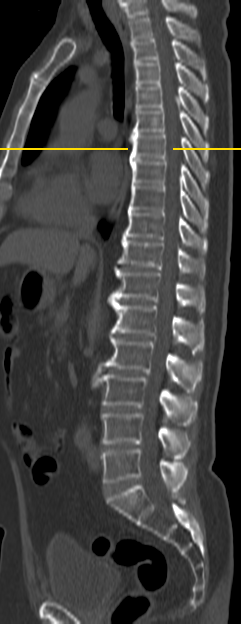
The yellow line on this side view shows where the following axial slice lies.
The slice is at T7.
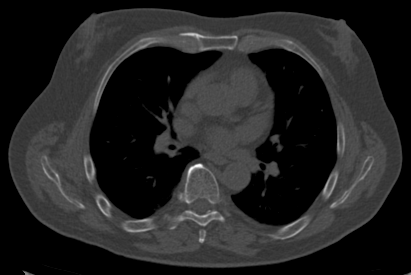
Transverse CT slice, bone window.
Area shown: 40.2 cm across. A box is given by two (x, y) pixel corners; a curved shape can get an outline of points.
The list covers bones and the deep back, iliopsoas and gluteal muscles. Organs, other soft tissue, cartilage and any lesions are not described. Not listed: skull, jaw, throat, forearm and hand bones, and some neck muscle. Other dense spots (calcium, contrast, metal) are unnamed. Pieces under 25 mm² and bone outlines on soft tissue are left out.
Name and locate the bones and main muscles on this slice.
Part of T6: (199, 228)-(204, 243). T7 vertebra at (184, 164)-(218, 204) and (168, 210)-(224, 229). Left 4th rib at (289, 45)-(323, 78). Left 5th rib: (338, 124)-(344, 156). The left 6th rib is at (322, 173)-(337, 200). Left 7th rib: (267, 216)-(309, 238). The right 4th rib is at outline (139, 41) (142, 47) (125, 56) (107, 77) (93, 113) (96, 94) (108, 68) (128, 48). The right 5th rib is at (84, 156)-(94, 183). Right 6th rib: (96, 196)-(110, 217). Right 7th rib: (124, 219)-(155, 232). Sternum at (196, 34)-(238, 50). The left scapula is at outline (369, 156) (372, 157) (373, 162) (364, 177) (353, 187) (344, 201) (331, 207) (353, 184) (364, 161). Right scapula: outline (43, 156) (58, 175) (64, 193) (82, 204) (82, 208) (70, 202) (46, 175) (41, 164). Left deep back muscles: (208, 225)-(249, 246). Right deep back muscles: (159, 224)-(197, 246).